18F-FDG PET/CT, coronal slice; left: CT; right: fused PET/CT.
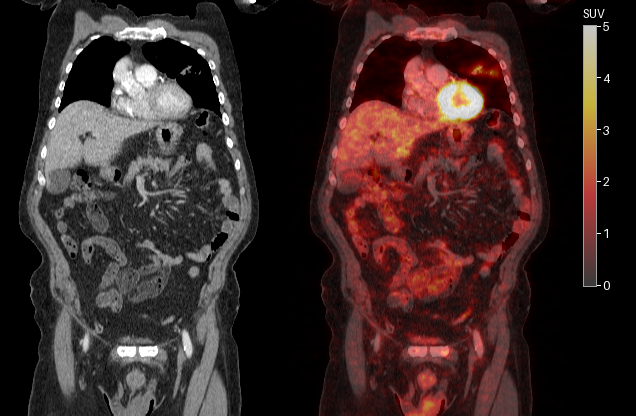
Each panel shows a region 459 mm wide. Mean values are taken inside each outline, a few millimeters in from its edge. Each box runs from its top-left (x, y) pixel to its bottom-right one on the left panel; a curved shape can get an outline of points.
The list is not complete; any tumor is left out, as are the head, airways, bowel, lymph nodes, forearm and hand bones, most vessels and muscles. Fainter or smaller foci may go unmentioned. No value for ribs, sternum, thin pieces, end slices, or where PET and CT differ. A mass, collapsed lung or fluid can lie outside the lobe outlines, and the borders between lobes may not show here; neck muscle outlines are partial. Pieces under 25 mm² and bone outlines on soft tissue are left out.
The plane lies in the front part of the trunk.
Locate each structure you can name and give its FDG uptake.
| Structure | Location | Uptake |
|---|---|---|
| urinary bladder | (134, 339) to (149, 342) and (122, 339) to (132, 342) | - |
| gallbladder | (47, 169) to (69, 194) | SUVmean 1.1, below the liver |
| liver | (44, 101) to (159, 179) | SUVmean 1.9 |
| left lower lobe | (211, 109) to (220, 115) | - |
| right middle lobe | (59, 79) to (112, 110) | SUVmean 0.5, well below the liver |
| left upper lobe | (143, 39) to (218, 108) | SUVmean 0.6, well below the liver |
| right upper lobe | (68, 37) to (128, 81) | SUVmean 0.4, well below the liver |
| pancreas | (123, 157) to (168, 185) | SUVmean 0.8, below the liver |
| stomach | (155, 122) to (182, 155) and (101, 165) to (112, 177) | SUVmean 1.5, below the liver |
| myocardium | (143, 81) to (190, 119) | above SUV 5, the top of the scale |
| right atrium | (108, 84) to (126, 113) | SUVmean 1.4, below the liver |
| left ventricle | (155, 88) to (184, 113) | SUVmean 4.2, well above the liver |
| right ventricle | (126, 99) to (154, 119) | SUVmean 1.6, below the liver |
| aorta | (113, 58) to (140, 95) | SUVmean 1.7, similar to the liver |
| left external iliac or femoral artery | (182, 330) to (191, 355) | SUVmean 1.4, below the liver |
| right femoral artery | (82, 334) to (87, 349) | - |
| left femoral vein | (178, 345) to (183, 357) | - |
| portal and splenic vein | (136, 174) to (147, 177) and (92, 133) to (98, 136) | - |
| main pulmonary artery | (134, 64) to (156, 87) | SUVmean 1.4, below the liver |
| left iliopsoas | (199, 309) to (206, 340) | - |
| left pubic bone near the pubic tubercle | (139, 347) to (156, 355) | SUVmean 1.7 |
| right pubic bone near the pubic tubercle | (117, 347) to (134, 357) | SUVmean 1.6 |
| sternum | (119, 28) to (155, 38) | - |
| right ribs | (90, 36) to (98, 38) and (76, 49) to (81, 53) and (66, 64) to (71, 72) and (59, 82) to (64, 89) and (55, 97) to (59, 106) and (49, 118) to (54, 128) and (41, 146) to (45, 158) and (37, 172) to (44, 183) | - |
| left ribs | (162, 30) to (165, 36) and (180, 41) to (189, 44) and (197, 49) to (203, 55) and (208, 60) to (213, 68) and (213, 75) to (218, 85) and (219, 94) to (223, 104) and (222, 112) to (228, 125) and (227, 139) to (232, 147) and (235, 159) to (238, 170) | - |
Focal uptake in the chest, left of the midline, at (185, 67) to (188, 70): peak SUV 3.0 in this picture. There is a focus of increased uptake in the left lung field, in or next to the left upper lobe (peak SUV 3.0 in this picture), at (200, 71) to (201, 74).